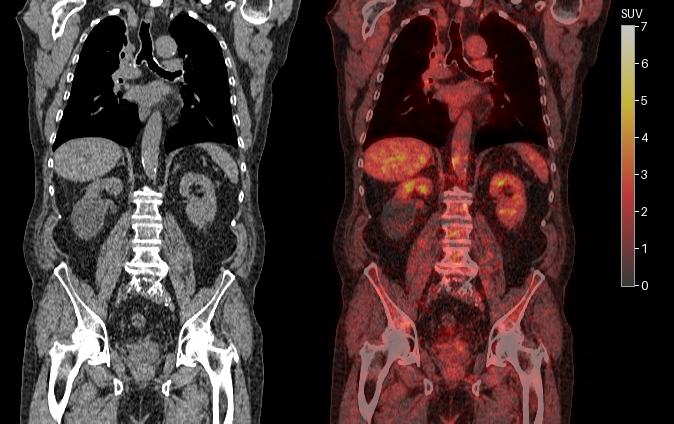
PET/CT with FDG, coronal reformat; CT on the left, PET fused with CT on the right.
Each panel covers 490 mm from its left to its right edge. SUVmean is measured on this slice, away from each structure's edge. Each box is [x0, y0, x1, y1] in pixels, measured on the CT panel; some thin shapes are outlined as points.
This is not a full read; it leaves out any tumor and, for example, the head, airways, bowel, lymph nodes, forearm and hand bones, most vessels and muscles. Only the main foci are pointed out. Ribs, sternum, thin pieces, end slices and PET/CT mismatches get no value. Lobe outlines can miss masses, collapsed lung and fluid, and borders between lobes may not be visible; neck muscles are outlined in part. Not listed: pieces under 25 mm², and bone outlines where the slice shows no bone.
The plane lies in the middle of the trunk.
Left adrenal gland at [173, 163, 178, 172]. The right adrenal gland is at [121, 152, 125, 164]. Left kidney [179, 173, 215, 226]: SUVmean about 2.6. The right kidney is at [71, 176, 122, 237], SUVmean about 1.3. The liver is at [54, 139, 121, 181], SUVmean about 2.8. Left lower lobe, [165, 77, 237, 151], SUVmean about 0.3. Right lower lobe, [53, 81, 139, 149], SUVmean about 0.4. The right middle lobe is at [73, 69, 113, 83], SUVmean about 0.3. Left upper lobe [169, 15, 226, 83]: SUVmean about 0.4. Right upper lobe, [75, 17, 125, 72], SUVmean about 0.3. Spleen, outline 196,143 214,143 221,146 235,161 237,181 232,183 222,170 222,167 212,160 205,149 200,145 195,145, SUVmean about 1.9. The left atrium is at [131, 84, 160, 104], SUVmean about 2.1. Aorta [142, 109, 161, 175] and [156, 38, 176, 57]: SUVmean about 2.0. Left iliac vein outline 161,287 164,287 169,299 174,304 174,309 169,309 165,299 161,299 160,301 153,299 152,296 157,295 161,290: SUVmean about 1.4. Right iliac vein: [115, 289, 122, 303]. The pulmonary artery is at [117, 68, 137, 78] and [166, 60, 180, 72], SUVmean about 1.9. Left gluteus medius, [224, 283, 249, 337], SUVmean about 1.0. Right gluteus medius, [35, 281, 60, 346], SUVmean about 1.2. Left gluteus minimus [212, 298, 226, 340]: SUVmean about 0.8. Right gluteus minimus, [56, 285, 75, 337], SUVmean about 1.0. Left iliopsoas outline 168,214 176,221 190,253 193,294 195,295 203,287 210,285 218,274 221,276 215,294 188,318 182,318 181,316 175,289 170,279 170,265 165,250 167,243 165,223: SUVmean about 1.2. Right iliopsoas, outline 122,212 125,212 125,217 127,218 127,254 105,302 104,310 102,314 97,314 76,292 72,284 71,274 93,289 98,288 98,261 107,236, SUVmean about 1.3. Left ilium and acetabulum outline 224,270 229,270 234,277 219,296 209,319 208,329 212,334 212,339 191,342 186,347 186,354 193,360 193,365 179,365 177,367 178,340 181,328 191,315 202,308 216,294: SUVmean about 1.5. The left inferior pubic (ischiopubic) ramus and ischium are at [161, 379, 171, 395]. Right ilium and acetabulum, outline 62,261 66,263 66,271 76,294 96,313 103,323 109,367 105,363 93,363 93,356 98,354 98,349 92,340 75,337 75,330 79,323 73,302 67,289 53,271, SUVmean about 1.6. The right inferior pubic (ischiopubic) ramus and ischium are at [112, 379, 121, 395]. The left clavicle is at [201, 0, 210, 3]. The left femur is at [186, 338, 237, 423], SUVmean about 0.9. Right femur [48, 336, 99, 423]: SUVmean about 0.8. The left humerus is at [240, 0, 271, 23], SUVmean about 0.6. The left scapula is at [226, 2, 234, 8]. The right scapula is at [52, 0, 85, 40], SUVmean about 0.7. Vertebrae (parts of six levels), [149, 0, 161, 5] and [134, 186, 160, 194] and [131, 199, 161, 219] and [133, 223, 161, 241] and [130, 248, 162, 267] and [125, 266, 167, 290], SUVmean about 2.3. Right ribs: [108, 9, 118, 14] and [91, 19, 99, 25] and [79, 34, 86, 40] and [72, 54, 78, 63] and [67, 73, 72, 82] and [64, 92, 68, 98] and [56, 109, 62, 121] and [49, 133, 55, 142] and [49, 158, 52, 166] and [49, 186, 52, 194]. The left ribs are at [189, 11, 196, 18] and [208, 24, 215, 31] and [220, 41, 225, 48] and [224, 58, 230, 67] and [229, 77, 234, 85] and [230, 96, 235, 104] and [233, 114, 238, 125] and [238, 137, 242, 145] and [241, 161, 244, 170] and [238, 191, 242, 200] and [231, 220, 234, 224].
Increased uptake in or close to the left kidney lies at [189, 182, 193, 183]; peak SUV 4.7 in this picture. On PET there is increased uptake at [97, 182, 101, 190] and [110, 186, 114, 190], in or next to the right kidney (highest among them: peak SUV 4.8 in this picture).